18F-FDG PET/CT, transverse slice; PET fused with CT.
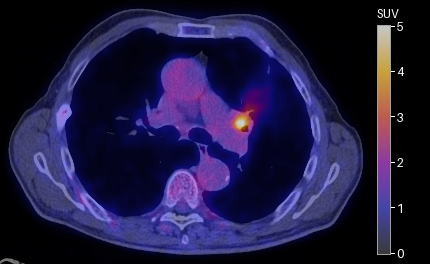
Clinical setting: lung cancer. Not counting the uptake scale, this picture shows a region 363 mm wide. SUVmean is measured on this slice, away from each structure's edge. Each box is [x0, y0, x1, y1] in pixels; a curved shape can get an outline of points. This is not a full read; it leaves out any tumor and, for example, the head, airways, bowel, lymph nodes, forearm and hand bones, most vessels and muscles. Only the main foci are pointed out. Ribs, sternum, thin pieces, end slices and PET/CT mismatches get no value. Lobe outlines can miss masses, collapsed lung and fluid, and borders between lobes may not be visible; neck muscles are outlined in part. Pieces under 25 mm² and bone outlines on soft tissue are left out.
The slice passes through the chest.
| Structure | Location | Uptake |
|---|---|---|
| lower lobe of the left lung | [203, 135, 311, 222] | mean SUV 0.4 |
| lower lobe of the right lung | [75, 140, 199, 216] | mean SUV 0.4 |
| upper lobe of the left lung | [203, 38, 311, 143] | mean SUV 0.5 |
| upper lobe of the right lung | [66, 30, 200, 163] | mean SUV 0.3 |
| aorta | [163, 60, 205, 100] and [197, 156, 229, 191] | mean SUV 1.7 |
| pulmonary artery | [201, 92, 246, 152] and [155, 118, 165, 123] | mean SUV 1.6 |
| left paraspinal muscles | [189, 224, 220, 242] | mean SUV 1.0 |
| right paraspinal muscles | [147, 223, 177, 239] | mean SUV 1.1 |
| left scapula | outline 334,163 338,166 335,178 308,207 298,216 293,217 313,195 321,190 | - |
| right scapula | outline 38,152 43,155 53,179 62,184 68,194 83,205 83,209 70,200 62,189 38,168 34,161 34,155 | - |
| sternum | [176, 23, 215, 37] | - |
| vertebrae (parts of two levels) | [166, 170, 197, 208] and [161, 212, 202, 228] and [183, 235, 188, 243] | mean SUV 1.6 |
| right ribs | [67, 63, 86, 89] and [56, 106, 71, 129] and [61, 149, 74, 179] and outline 86,193 105,210 106,216 111,220 98,219 90,211 83,199 83,195 | - |
| left ribs | [266, 47, 272, 55] and [292, 73, 309, 103] and [310, 116, 319, 142] and [303, 158, 316, 180] and outline 292,192 299,192 297,199 280,219 272,223 275,219 275,210 | - |
There is a focus of increased uptake in the chest, left of the midline, next to the pulmonary artery and the upper lobe of the left lung (peak above the display maximum of SUV 5), at [235, 115, 248, 129].